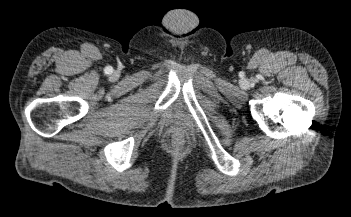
Transverse CT slice, soft-tissue window.
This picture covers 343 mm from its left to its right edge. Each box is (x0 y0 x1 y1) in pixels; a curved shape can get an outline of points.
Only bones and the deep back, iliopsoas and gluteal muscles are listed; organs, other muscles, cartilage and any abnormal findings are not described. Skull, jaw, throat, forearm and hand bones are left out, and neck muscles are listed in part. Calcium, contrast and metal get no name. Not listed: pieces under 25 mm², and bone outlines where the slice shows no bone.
Pelvic level.
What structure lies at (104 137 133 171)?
Right ischium.
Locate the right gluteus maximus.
At (24 138 146 191).
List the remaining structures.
Left gluteus maximus: (198 149 303 192)
Right iliopsoas: (72 72 97 94)
Left femur: (250 92 315 139)
Right femur: (25 95 88 136)
Right pubic body: (155 71 179 112)
Left ischium and pubic bone: outline 189,78 196,101 220,146 238,161 235,174 219,169 184,99 183,86